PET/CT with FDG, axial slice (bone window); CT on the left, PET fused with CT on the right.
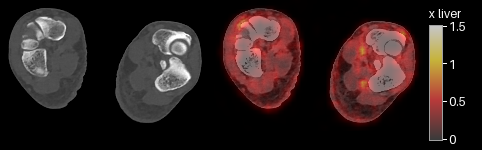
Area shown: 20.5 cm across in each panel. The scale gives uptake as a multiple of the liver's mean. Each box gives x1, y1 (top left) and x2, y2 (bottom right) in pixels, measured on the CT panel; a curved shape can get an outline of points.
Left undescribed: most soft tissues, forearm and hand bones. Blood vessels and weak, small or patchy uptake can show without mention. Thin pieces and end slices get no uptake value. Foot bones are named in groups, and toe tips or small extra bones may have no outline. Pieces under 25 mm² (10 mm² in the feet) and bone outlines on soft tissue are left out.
Ankle or foot level.
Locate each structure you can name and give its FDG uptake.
The left tarsal bones are at x1=152 y1=29 x2=191 y2=91, mean uptake 0.1 times the liver's. The right tarsal bones are at x1=20 y1=16 x2=65 y2=76, mean uptake 0.2 times the liver's.